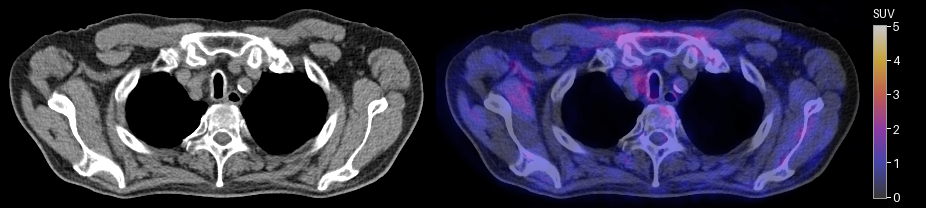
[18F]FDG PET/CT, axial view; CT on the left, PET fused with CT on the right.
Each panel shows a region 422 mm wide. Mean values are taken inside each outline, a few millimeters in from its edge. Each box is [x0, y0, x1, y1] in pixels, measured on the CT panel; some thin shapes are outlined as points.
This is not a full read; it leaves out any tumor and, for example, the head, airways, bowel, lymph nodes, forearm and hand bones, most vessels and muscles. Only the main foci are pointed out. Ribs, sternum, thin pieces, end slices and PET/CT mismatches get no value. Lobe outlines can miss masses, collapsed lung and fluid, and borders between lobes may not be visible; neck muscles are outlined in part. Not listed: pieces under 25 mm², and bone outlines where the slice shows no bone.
The slice passes through the chest.
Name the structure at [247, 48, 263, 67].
Left clavicle, SUVmean 0.8.
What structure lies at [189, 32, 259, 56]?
Sternum.
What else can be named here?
Right clavicle: [184, 46, 205, 65]; SUVmean 1.2
Vertebrae (parts of two levels): [205, 105, 220, 116] and outline 233,112 237,114 238,135 251,153 236,150 227,156 221,165 221,185 218,185 215,156 204,147 190,153 187,145 207,133 212,117 229,119; SUVmean 0.9
Right upper lobe: [127, 72, 206, 145]; SUVmean 0.1
Right ribs: [153, 40, 183, 71] and [115, 71, 138, 101] and [185, 119, 205, 145] and outline 119,126 137,139 145,149 148,149 148,152 139,152 130,147 119,135
Right scapula: outline 54,93 71,101 78,134 90,149 108,157 120,169 122,186 108,172 84,175 75,169 83,151 68,119 48,105; SUVmean 0.8
Left upper lobe: [241, 72, 326, 153]; SUVmean 0.1
Right deep back muscles: [179, 151, 214, 176]; SUVmean 0.7
Left deep back muscles: [227, 154, 258, 176]; SUVmean 0.6
Left ribs: [259, 38, 292, 73] and [306, 60, 328, 90] and outline 333,114 335,114 335,121 331,133 326,141 312,152 312,149 315,148 316,137 321,133 322,128
Left scapula: outline 382,98 386,107 372,117 366,139 352,160 357,172 347,179 335,180 319,188 322,176 344,165 361,144 367,130 368,106; SUVmean 1.0